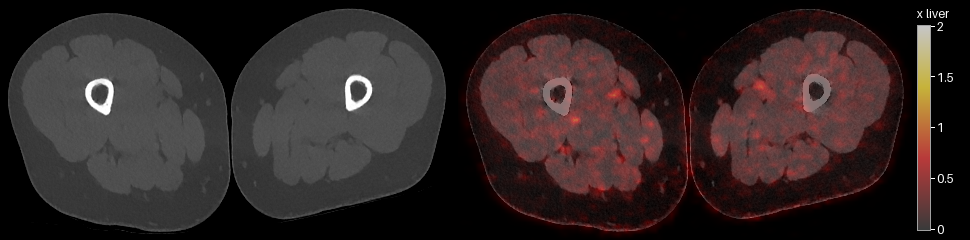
18F-FDG PET/CT, transverse slice (bone window); CT on the left, PET fused with CT on the right.
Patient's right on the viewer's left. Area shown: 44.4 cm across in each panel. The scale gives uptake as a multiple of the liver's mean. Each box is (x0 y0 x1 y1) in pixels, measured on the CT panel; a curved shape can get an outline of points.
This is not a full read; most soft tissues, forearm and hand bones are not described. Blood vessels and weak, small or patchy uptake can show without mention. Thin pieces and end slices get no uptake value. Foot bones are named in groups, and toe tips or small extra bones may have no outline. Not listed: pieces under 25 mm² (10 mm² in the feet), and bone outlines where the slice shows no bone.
Thighs.
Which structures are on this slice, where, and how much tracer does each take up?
[{"structure": "left femur", "location": "(344 72 374 111)", "uptake": "mean uptake 0.1 times the liver's"}, {"structure": "right femur", "location": "(84 75 114 114)", "uptake": "mean uptake 0.2 times the liver's"}]